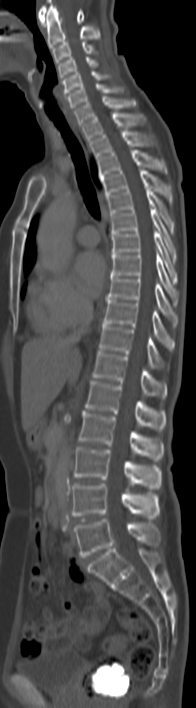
CT, side view through the middle of the spine, bone window.
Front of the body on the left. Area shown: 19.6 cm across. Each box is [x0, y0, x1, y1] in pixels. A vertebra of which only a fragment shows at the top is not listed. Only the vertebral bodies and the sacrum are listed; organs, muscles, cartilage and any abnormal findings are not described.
Vertebral levels from the top down:
C1: [39, 6, 46, 23] (front arch)
C2: [47, 6, 65, 47] (body and dens)
C3: [54, 44, 69, 58]
C4: [59, 60, 75, 74]
C5: [64, 75, 81, 89]
C6: [68, 90, 86, 105]
C7: [75, 106, 92, 120]
T1: [83, 122, 100, 137]
T2: [92, 137, 110, 154]
T3: [98, 156, 119, 174]
T4: [103, 174, 125, 191]
T5: [108, 193, 131, 212]
T6: [112, 213, 136, 230]
T7: [112, 234, 140, 251]
T8: [112, 256, 140, 275]
T9: [111, 279, 140, 299]
T10: [105, 303, 136, 323]
T11: [100, 327, 133, 350]
T12: [95, 354, 127, 379]
L1: [87, 382, 120, 410]
L2: [79, 414, 114, 441]
L3: [75, 447, 110, 477]
L4: [73, 486, 106, 515]
L5: [75, 520, 112, 554]
Sacrum and coccyx: [87, 546, 175, 695]